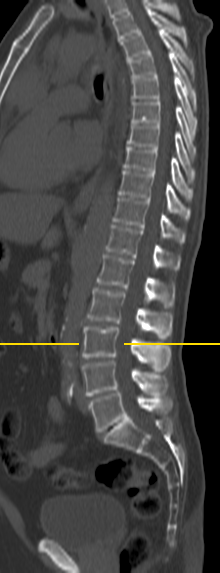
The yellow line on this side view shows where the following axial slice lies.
The line crosses the L3 vertebral body.
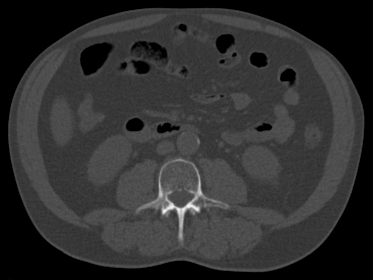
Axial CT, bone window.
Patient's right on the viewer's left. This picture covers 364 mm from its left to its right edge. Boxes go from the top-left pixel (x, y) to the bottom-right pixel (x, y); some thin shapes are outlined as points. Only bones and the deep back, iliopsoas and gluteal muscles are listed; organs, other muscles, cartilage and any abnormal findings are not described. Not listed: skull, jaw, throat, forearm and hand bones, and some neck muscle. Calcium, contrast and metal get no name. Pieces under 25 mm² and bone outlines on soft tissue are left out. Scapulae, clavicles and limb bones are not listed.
[{"structure": "L3 vertebra", "location": "outline (175, 159) (194, 163) (203, 195) (228, 205) (187, 209) (183, 214) (182, 241) (178, 238) (175, 210) (163, 213) (160, 207) (143, 207) (136, 212) (139, 207) (158, 198) (159, 170) (164, 163)"}, {"structure": "left deep back muscles", "location": "(189, 212) to (259, 256)"}, {"structure": "right deep back muscles", "location": "(106, 216) to (175, 256)"}, {"structure": "left psoas", "location": "(201, 162) to (246, 202)"}, {"structure": "right psoas", "location": "(114, 162) to (155, 206)"}]